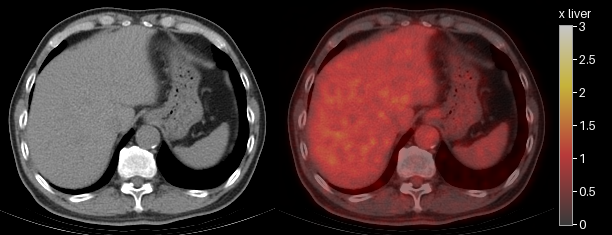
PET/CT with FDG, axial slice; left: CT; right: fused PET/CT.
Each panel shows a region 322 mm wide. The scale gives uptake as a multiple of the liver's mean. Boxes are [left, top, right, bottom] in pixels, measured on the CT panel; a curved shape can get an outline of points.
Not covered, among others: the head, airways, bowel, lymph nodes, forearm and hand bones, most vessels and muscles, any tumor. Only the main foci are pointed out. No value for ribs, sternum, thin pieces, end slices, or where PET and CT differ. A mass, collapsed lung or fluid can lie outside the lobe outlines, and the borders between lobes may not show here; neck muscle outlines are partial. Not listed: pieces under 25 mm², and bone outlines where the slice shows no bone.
Level of the lung bases and upper abdomen.
Liver, [27, 25, 157, 187], here 1.0 times the whole liver's mean. Left lower lobe, outline 230,68 235,69 244,88 248,135 243,155 235,169 216,186 176,186 164,177 158,165 157,159 163,143 181,164 194,170 213,168 220,164 235,146 239,136 240,111 228,70, mean uptake 0.3 times the liver's. Right lower lobe at outline 131,129 133,130 133,133 127,139 124,145 120,148 119,152 117,153 117,161 115,168 113,169 111,177 102,186 95,188 92,191 89,191 92,190 92,188 89,185 97,182 102,177 105,171 109,167 109,165 111,164 114,152 116,151 117,147 120,145 122,138 and [57, 188, 80, 193]. Right middle lobe at [44, 41, 65, 63]. Left upper lobe: [213, 46, 234, 68]. Spleen, [175, 124, 227, 165], mean uptake 0.7 times the liver's. Stomach, [149, 52, 202, 138], mean uptake 0.6 times the liver's. Aorta, [136, 125, 159, 147], mean uptake 0.9 times the liver's. Inferior vena cava: [111, 118, 121, 129]. The left deep back muscles are at [143, 191, 195, 211], mean uptake 0.3 times the liver's. Right deep back muscles, [84, 192, 133, 212], mean uptake 0.4 times the liver's. The vertebra is at [118, 147, 155, 177] and outline 128,185 134,189 148,185 151,189 140,196 140,208 136,208 136,201 132,194 122,191 122,188. Right ribs at [26, 74, 34, 92] and [20, 111, 26, 128] and [21, 143, 27, 158] and [36, 175, 50, 191] and [70, 194, 92, 201]. Left ribs: [240, 73, 248, 89] and [247, 108, 253, 122] and [247, 137, 253, 151] and [226, 170, 239, 186] and [187, 191, 206, 196].